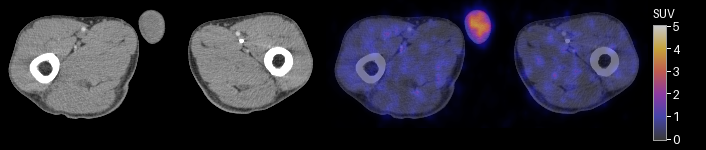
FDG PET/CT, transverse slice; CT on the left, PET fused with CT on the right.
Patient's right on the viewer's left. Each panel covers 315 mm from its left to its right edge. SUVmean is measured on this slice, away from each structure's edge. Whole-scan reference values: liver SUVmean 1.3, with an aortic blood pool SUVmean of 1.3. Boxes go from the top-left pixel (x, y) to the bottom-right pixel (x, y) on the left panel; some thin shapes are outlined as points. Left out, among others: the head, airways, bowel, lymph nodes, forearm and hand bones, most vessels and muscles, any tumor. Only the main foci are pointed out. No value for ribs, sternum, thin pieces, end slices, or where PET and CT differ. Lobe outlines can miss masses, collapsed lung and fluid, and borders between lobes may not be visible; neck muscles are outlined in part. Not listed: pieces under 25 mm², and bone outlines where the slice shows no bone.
Level of the upper thighs, below the pelvic bones.
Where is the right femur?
At (30, 53) to (59, 83).
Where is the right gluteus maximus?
At (53, 84) to (90, 106).
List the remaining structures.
Left femur: (264, 47) to (292, 76)